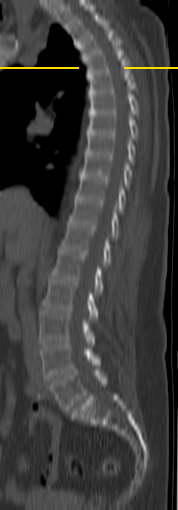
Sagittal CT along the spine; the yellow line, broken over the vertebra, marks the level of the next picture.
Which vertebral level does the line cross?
The slice is at T4.
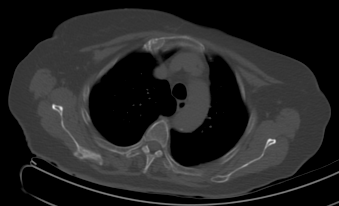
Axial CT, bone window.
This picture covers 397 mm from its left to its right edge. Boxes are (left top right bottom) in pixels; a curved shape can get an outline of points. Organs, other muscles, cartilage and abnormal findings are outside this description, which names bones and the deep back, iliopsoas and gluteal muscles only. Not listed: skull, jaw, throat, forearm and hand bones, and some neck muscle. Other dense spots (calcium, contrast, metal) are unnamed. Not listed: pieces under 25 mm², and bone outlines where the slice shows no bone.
The T4 vertebra is at (146 120 168 146) and (143 152 159 172). Part of T5 at (127 150 139 157) and (142 145 148 152) and (154 150 161 155) and (164 161 169 168). The left rib 2 is at (236 71 244 98). Left rib 3 at (247 116 254 133). Left rib 4: (221 146 237 163). Left rib 5 at outline 165,149 175,163 181,167 194,169 198,174 183,173 174,170 175,167 168,161 165,155. Right rib 2 at (98 60 115 77). Right rib 3: (83 87 88 100). Right rib 4 at (82 109 89 124). Right rib 5: outline 143,138 144,142 140,146 123,154 107,149 97,142 97,139 100,139 115,146 131,147. The sternum is at (164 35 203 51). The left scapula is at outline 269,138 274,139 275,142 265,149 261,157 238,169 224,181 216,181 212,178 216,175 225,175 257,158 262,153. Right scapula at outline 52,104 62,107 64,126 81,145 99,153 101,162 89,157 80,158 74,154 75,144 63,128 60,115 52,108. The left paraspinal muscles are at (151 160 170 175). Right paraspinal muscles: (122 155 144 169).